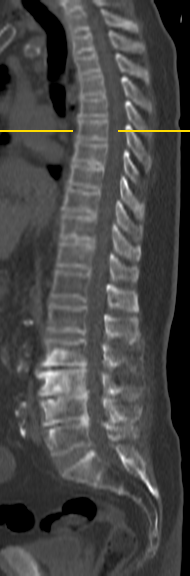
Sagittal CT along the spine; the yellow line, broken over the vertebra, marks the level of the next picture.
The line crosses the T6 vertebral body.
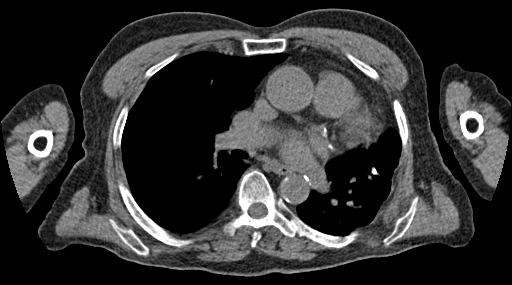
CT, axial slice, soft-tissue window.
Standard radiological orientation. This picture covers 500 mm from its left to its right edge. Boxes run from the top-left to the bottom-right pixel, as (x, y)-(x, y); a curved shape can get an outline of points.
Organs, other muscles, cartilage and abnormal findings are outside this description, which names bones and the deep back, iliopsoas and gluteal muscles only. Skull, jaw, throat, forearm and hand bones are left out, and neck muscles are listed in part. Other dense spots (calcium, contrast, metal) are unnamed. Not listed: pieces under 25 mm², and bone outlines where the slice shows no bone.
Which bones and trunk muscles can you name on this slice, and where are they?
Part of T5 at (252, 231)-(260, 245). T6 vertebra: outline (254, 171) (267, 180) (273, 193) (274, 209) (288, 220) (294, 230) (293, 236) (281, 232) (274, 224) (257, 227) (241, 224) (231, 235) (224, 232) (224, 226) (243, 215) (241, 182) (244, 176). Left 4th rib at (349, 56)-(377, 79). The left 5th rib is at (394, 102)-(407, 144). Left 6th rib: outline (293, 218) (305, 227) (326, 236) (347, 237) (354, 234) (353, 239) (339, 247) (323, 244) (296, 231) (291, 221) and (280, 202)-(285, 210). The right 4th rib is at (146, 56)-(174, 76). The right 5th rib is at (114, 109)-(126, 145). Right 6th rib: outline (120, 186) (167, 236) (190, 242) (167, 244) (147, 232) (124, 202). Sternum at (243, 38)-(285, 54). Left humerus: (460, 111)-(483, 138). The right humerus is at (28, 130)-(52, 156). The left scapula is at outline (414, 201) (416, 201) (415, 210) (408, 227) (400, 236) (386, 243) (385, 240) (394, 231) (398, 220) (408, 212). Right scapula at outline (113, 224) (123, 230) (130, 230) (147, 248) (147, 252) (141, 254) (128, 245). Left deep back muscles at (261, 228)-(302, 253). Right deep back muscles: (214, 228)-(250, 253).